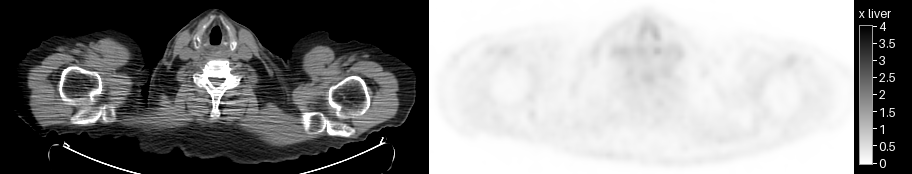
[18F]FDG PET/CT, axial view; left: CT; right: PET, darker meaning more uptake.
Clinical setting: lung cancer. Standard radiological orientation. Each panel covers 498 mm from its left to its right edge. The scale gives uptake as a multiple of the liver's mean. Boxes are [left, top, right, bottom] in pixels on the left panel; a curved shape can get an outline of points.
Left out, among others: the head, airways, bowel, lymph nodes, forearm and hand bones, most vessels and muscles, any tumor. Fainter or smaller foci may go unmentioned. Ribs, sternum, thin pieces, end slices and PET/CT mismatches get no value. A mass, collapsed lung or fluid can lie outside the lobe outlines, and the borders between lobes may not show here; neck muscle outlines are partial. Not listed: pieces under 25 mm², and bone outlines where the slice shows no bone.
Level of the middle cervical spine.
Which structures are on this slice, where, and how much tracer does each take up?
[{"structure": "left paraspinal muscles (part)", "location": "[222, 96, 242, 118]", "uptake": "about 0.4 x liver"}, {"structure": "right paraspinal muscles (part)", "location": "[187, 94, 205, 115]", "uptake": "about 0.3 x liver"}, {"structure": "left clavicle", "location": "[304, 113, 324, 129]"}, {"structure": "right clavicle", "location": "[102, 107, 111, 119]"}, {"structure": "left humerus", "location": "[329, 76, 369, 118]", "uptake": "about 0.1 x liver"}, {"structure": "right humerus", "location": "[59, 66, 101, 107]", "uptake": "about 0.1 x liver"}, {"structure": "left scapula", "location": "[325, 119, 353, 135]"}, {"structure": "right scapula", "location": "[73, 105, 102, 123]", "uptake": "about 0.2 x liver"}, {"structure": "cervical vertebrae (parts of two levels)", "location": "[208, 61, 225, 69] and outline 225,63 228,64 229,73 240,78 237,85 226,89 220,96 217,105 219,114 211,115 212,97 203,86 195,83 193,75 202,74 206,65 217,70"}]